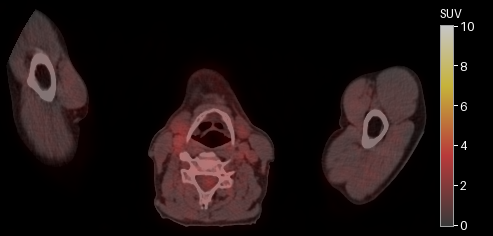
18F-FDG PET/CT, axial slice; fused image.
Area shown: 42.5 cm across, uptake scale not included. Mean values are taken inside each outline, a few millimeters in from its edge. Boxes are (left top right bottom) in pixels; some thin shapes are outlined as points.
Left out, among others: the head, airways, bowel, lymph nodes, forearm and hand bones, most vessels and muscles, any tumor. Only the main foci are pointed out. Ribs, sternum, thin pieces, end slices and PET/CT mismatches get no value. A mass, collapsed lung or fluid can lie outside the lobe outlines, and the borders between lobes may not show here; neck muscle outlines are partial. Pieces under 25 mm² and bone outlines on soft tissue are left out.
Middle of the neck.
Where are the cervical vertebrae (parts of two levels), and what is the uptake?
Outline 184,152 193,159 229,161 223,169 227,173 233,172 229,176 232,183 227,188 214,189 206,208 199,201 198,187 182,180 181,170 189,170 191,166 189,161 182,160 181,153 and (201 153 213 155); SUVmean about 1.7.
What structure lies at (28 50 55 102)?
Right humerus, SUVmean about 0.6.
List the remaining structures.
Left humerus: (362 109 387 148); SUVmean about 0.5